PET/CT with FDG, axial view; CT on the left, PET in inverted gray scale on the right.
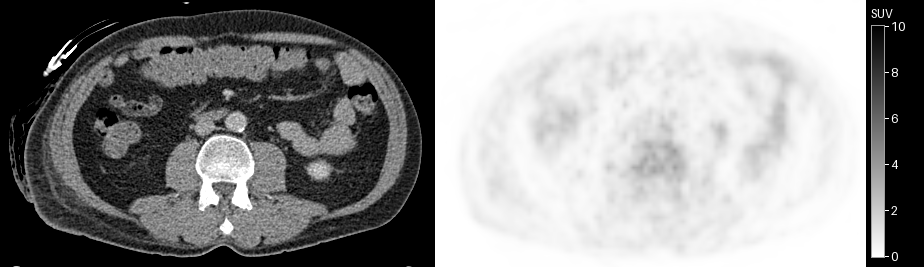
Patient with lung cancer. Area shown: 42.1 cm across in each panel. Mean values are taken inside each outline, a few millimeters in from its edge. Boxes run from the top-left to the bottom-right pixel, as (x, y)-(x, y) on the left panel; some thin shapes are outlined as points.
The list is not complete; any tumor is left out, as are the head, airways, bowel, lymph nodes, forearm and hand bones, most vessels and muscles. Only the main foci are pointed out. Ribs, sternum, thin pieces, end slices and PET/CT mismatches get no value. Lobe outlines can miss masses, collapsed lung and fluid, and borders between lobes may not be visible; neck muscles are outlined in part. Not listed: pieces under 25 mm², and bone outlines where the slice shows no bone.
Abdomen.
Left kidney at (307, 161)-(330, 179). The aorta is at (225, 112)-(247, 131), SUVmean 1.4. The inferior vena cava is at (194, 118)-(215, 136), SUVmean 1.2. Left deep back muscles, (234, 201)-(301, 243), SUVmean 0.8. The right deep back muscles are at (147, 200)-(218, 243), SUVmean 0.7. Left psoas, (253, 143)-(284, 190), SUVmean 1.0. The right psoas is at (167, 141)-(195, 188), SUVmean 1.0. Vertebrae (parts of two levels), (196, 135)-(253, 210) and (207, 192)-(218, 203) and (233, 195)-(242, 207) and (220, 220)-(232, 233), SUVmean 2.6.